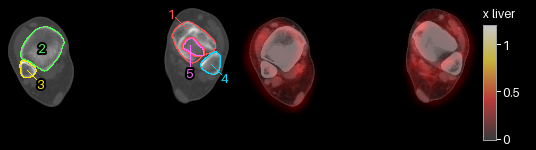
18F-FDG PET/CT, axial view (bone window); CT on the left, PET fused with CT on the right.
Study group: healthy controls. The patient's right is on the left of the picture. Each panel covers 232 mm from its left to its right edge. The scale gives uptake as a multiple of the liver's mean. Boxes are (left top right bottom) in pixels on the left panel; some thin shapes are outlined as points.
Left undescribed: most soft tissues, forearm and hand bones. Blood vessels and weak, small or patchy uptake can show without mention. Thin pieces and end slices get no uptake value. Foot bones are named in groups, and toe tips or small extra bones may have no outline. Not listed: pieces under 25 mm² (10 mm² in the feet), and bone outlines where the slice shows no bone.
Ankle or foot level.
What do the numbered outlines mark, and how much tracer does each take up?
1: left tibia, mean uptake 0.2 times the liver's
2: right tibia, mean uptake 0.1 times the liver's
3: right fibula, mean uptake 0.1 times the liver's
4: left fibula, mean uptake 0.2 times the liver's
5: left tarsal bones